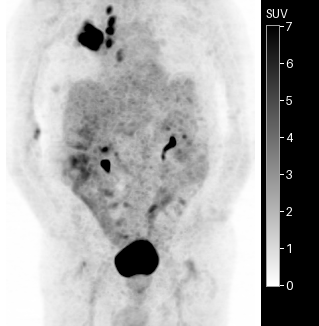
MIP of an FDG PET scan, seen from the front, shoulders to thighs, in inverted gray scale.
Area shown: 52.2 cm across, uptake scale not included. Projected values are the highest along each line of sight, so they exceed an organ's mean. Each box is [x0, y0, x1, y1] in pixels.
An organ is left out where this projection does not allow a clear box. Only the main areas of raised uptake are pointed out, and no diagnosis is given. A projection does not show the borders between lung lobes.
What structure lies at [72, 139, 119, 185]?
Right kidney, peak above SUV 7, the top of the scale.
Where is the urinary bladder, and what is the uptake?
At [112, 236, 160, 284]; peak above SUV 7, the top of the scale.
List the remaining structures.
Left kidney: [153, 116, 195, 165]; peak above SUV 7, the top of the scale
Liver: [59, 78, 150, 161]; projected value about SUV 2.7
Heart: [95, 53, 173, 99]; peak SUV 3.8 in this picture
Increased uptake in the chest, right of the midline covers [75, 15, 117, 54] (peak above SUV 7, the top of the scale). There is a focus of increased uptake in the lower neck or upper chest, right of the midline (peak above SUV 7, the top of the scale), at [105, 4, 112, 15]. A focus of increased uptake lies in the chest, right of the midline, at [114, 47, 125, 63]; peak SUV 5.2 in this picture.
Further areas of uptake project over the abdomen or pelvis at [68, 152, 97, 188], [77, 124, 94, 146], [147, 203, 158, 213], [82, 197, 92, 209], [103, 188, 112, 195] and [118, 233, 128, 239]; brightest of these: peak SUV 6.4 in this picture.